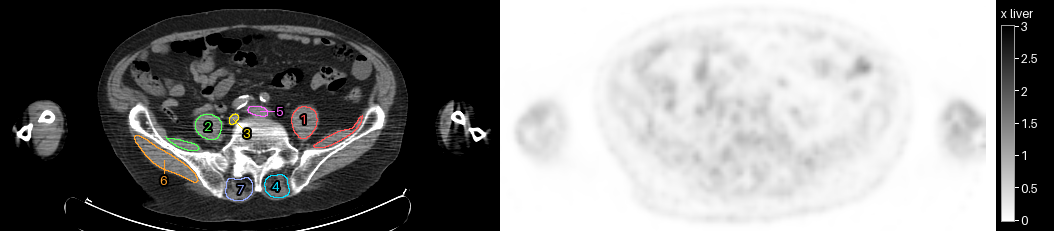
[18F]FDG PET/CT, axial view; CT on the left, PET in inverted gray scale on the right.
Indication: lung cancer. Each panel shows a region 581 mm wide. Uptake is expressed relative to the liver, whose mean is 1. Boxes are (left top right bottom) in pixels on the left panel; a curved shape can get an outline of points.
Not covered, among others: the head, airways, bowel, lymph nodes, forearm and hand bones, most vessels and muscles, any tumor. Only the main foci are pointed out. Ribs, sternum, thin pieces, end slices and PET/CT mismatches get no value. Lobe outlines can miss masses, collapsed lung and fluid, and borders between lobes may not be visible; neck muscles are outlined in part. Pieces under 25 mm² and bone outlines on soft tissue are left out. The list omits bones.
Pelvis.
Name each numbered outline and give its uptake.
1: left psoas and iliacus, mean uptake 0.3 times the liver's
2: right psoas and iliacus, mean uptake 0.3 times the liver's
3: right common iliac vein
4: left deep back muscles, mean uptake 0.3 times the liver's
5: left common iliac vein
6: right gluteus medius, mean uptake 0.3 times the liver's
7: right deep back muscles, mean uptake 0.3 times the liver's
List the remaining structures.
Left common iliac artery: (259 93 269 102)
Right common iliac artery: (233 95 251 109)
Right gluteus maximus: (190 188 203 194)
Left gluteus medius: outline 372,132 376,132 376,140 363,154 326,177 315,177 326,162; mean uptake 0.3 times the liver's